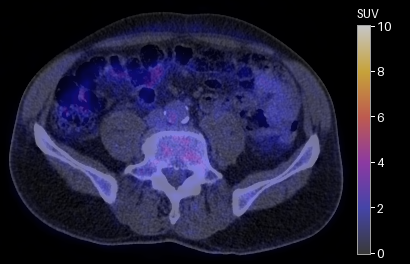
[18F]FDG PET/CT, axial slice; PET fused with CT.
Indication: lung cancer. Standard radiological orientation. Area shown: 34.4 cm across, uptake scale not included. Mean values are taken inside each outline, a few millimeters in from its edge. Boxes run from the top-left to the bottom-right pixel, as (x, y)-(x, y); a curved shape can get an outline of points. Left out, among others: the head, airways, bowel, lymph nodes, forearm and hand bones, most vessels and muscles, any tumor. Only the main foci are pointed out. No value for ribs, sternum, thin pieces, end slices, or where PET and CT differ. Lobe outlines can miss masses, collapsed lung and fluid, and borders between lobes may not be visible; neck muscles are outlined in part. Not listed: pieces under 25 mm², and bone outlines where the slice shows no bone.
Level of the iliac crests.
[{"structure": "aorta", "location": "(167, 102)-(186, 118)"}, {"structure": "inferior vena cava", "location": "(147, 109)-(163, 124)"}, {"structure": "left deep back muscles", "location": "(181, 197)-(228, 236)", "uptake": "SUVmean 0.7"}, {"structure": "right deep back muscles", "location": "(118, 186)-(168, 232)", "uptake": "SUVmean 0.6"}, {"structure": "left gluteus medius", "location": "(252, 169)-(309, 210)", "uptake": "SUVmean 0.6"}, {"structure": "right gluteus medius", "location": "(46, 157)-(95, 196)", "uptake": "SUVmean 0.6"}, {"structure": "left psoas", "location": "(203, 113)-(242, 162)", "uptake": "SUVmean 0.8"}, {"structure": "left iliacus", "location": "(284, 153)-(297, 164)"}, {"structure": "right psoas", "location": "(101, 111)-(143, 158)", "uptake": "SUVmean 0.8"}, {"structure": "right iliacus", "location": "(64, 146)-(103, 168)"}, {"structure": "left ilium", "location": "outline (315, 133) (319, 139) (315, 161) (279, 184) (264, 188) (242, 215) (233, 215) (233, 191) (279, 176) (295, 161)", "uptake": "SUVmean 1.4"}, {"structure": "right ilium", "location": "outline (35, 122) (73, 159) (114, 177) (117, 182) (114, 202) (109, 204) (102, 198) (92, 180) (77, 168) (42, 152) (33, 133)", "uptake": "SUVmean 1.5"}, {"structure": "vertebra", "location": "(124, 131)-(222, 222)", "uptake": "SUVmean 2.1"}]